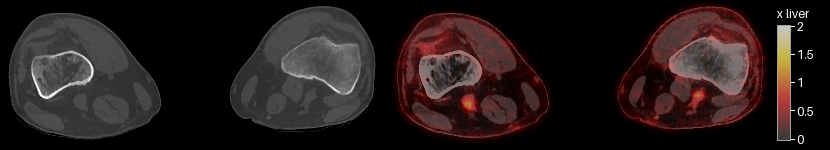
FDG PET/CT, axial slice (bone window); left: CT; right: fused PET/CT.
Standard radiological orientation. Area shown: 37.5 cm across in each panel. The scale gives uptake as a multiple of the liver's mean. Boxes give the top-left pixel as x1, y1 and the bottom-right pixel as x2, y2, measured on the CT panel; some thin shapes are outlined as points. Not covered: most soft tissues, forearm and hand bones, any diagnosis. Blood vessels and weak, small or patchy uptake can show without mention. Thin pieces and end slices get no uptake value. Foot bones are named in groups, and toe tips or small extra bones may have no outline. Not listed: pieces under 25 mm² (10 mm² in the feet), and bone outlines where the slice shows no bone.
Level of the knees.
Left femur, x1=281 y1=35 x2=360 y2=94, mean uptake 0.1 times the liver's. Right femur x1=31 y1=49 x2=93 y2=99: mean uptake 0.1 times the liver's.